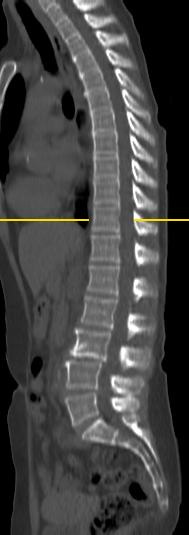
Sagittal CT along the spine; the yellow line, broken over the vertebra, marks the level of the next picture.
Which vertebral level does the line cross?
The line runs through the body of T11.
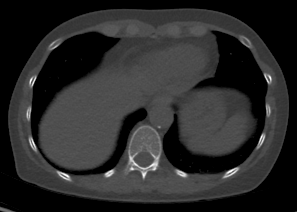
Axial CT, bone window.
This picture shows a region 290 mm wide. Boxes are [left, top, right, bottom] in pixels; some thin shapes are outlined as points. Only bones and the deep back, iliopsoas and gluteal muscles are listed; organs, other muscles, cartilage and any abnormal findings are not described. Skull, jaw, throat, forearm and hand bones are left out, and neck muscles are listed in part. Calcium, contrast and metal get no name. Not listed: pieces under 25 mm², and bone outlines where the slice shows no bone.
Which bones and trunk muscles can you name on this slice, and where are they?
Structures:
- T11 vertebra: [124, 125, 160, 177]
- Left 6th rib: [240, 37, 251, 47]
- Left 7th rib: [264, 74, 271, 84]
- Left 8th rib: [266, 105, 270, 116]
- Left 9th rib: [256, 134, 264, 149]
- Left 10th rib: [222, 167, 238, 178]
- Left 11th rib: [175, 170, 187, 177]
- Right 6th rib: [47, 40, 59, 50]
- Right 7th rib: [29, 76, 35, 87]
- Right 8th rib: [26, 107, 30, 120]
- Right 9th rib: [29, 137, 36, 151]
- Right 10th rib: [57, 171, 70, 180]
- Right 11th rib: [104, 170, 114, 177]
- Left deep back muscles: [147, 174, 202, 192]
- Right deep back muscles: [99, 174, 139, 190]